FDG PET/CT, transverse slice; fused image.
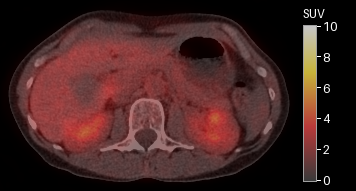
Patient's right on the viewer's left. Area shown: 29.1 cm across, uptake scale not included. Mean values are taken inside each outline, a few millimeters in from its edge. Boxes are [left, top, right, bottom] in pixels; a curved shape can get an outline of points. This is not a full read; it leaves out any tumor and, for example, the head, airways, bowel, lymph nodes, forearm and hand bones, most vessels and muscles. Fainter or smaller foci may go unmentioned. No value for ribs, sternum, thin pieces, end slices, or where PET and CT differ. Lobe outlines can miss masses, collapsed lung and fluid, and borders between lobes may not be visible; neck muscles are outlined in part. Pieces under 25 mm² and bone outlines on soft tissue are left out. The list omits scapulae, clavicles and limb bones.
The slice passes through the abdomen.
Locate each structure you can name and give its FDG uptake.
| Structure | Location | Uptake |
|---|---|---|
| left kidney | [186, 110, 238, 152] | SUVmean 3.0, above the liver |
| right kidney | [65, 116, 109, 144] | SUVmean 3.7, above the liver |
| liver | [30, 30, 186, 141] | SUVmean 2.1 |
| pancreas | outline 164,57 174,60 183,78 193,87 228,99 229,109 210,106 182,92 169,71 156,66 156,62 | SUVmean 1.8, similar to the liver |
| spleen | [247, 85, 269, 138] | - |
| stomach | [175, 37, 232, 93] | SUVmean 0.8, well below the liver |
| aorta | [144, 74, 163, 95] | SUVmean 1.9, similar to the liver |
| inferior vena cava | [112, 77, 137, 99] | SUVmean 2.0, similar to the liver |
| left deep back muscles | [152, 150, 217, 176] | SUVmean 0.8 |
| right deep back muscles | [78, 153, 143, 176] | SUVmean 0.8 |
| left psoas | [167, 105, 181, 135] | SUVmean 1.0 |
| right psoas | [113, 110, 125, 136] | - |
| vertebra | outline 137,99 158,101 164,115 164,134 193,148 148,149 157,140 157,133 147,126 133,133 133,140 142,149 100,151 127,138 130,109 | SUVmean 1.4 |
| right ribs | [27, 77, 32, 86] and [27, 116, 35, 127] | - |
| left ribs | [258, 68, 265, 75] and [269, 88, 274, 98] and [264, 122, 271, 132] | - |
On PET there is increased uptake at [210, 113, 219, 123], in or next to the left kidney (peak SUV 4.7 in this picture). On PET there is increased uptake at [77, 122, 96, 137], in or next to the right kidney (peak SUV 4.5 in this picture).